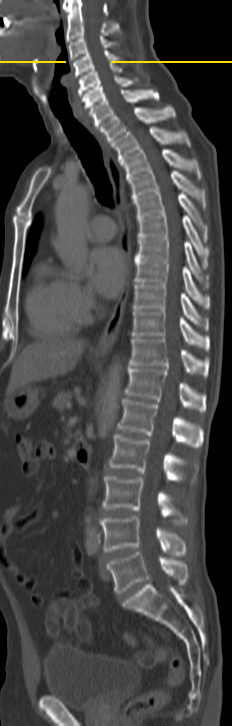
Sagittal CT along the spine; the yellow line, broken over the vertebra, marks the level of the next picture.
Level: C4.
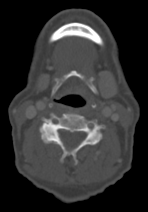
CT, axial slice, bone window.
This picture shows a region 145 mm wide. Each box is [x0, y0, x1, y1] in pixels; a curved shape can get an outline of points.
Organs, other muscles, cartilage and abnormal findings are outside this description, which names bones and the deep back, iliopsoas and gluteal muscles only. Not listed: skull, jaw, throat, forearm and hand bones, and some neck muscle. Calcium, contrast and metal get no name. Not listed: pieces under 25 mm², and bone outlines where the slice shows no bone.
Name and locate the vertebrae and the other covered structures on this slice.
C4: outline 51,114 57,117 82,115 86,120 96,120 97,125 105,126 99,129 101,139 78,148 74,154 76,164 71,154 66,154 60,161 62,146 56,141 43,141 40,131 45,122 43,118 50,118